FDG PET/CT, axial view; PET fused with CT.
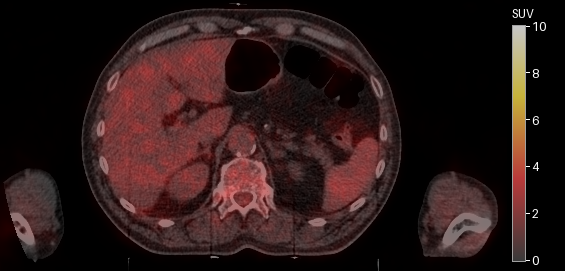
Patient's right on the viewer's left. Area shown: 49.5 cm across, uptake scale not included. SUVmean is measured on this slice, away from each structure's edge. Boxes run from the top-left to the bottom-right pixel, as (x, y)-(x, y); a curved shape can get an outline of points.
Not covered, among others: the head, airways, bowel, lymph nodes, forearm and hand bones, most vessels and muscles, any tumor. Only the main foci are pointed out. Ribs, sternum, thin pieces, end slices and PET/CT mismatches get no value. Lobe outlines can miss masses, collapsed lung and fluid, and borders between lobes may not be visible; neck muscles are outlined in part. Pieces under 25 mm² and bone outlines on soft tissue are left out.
Abdominal level.
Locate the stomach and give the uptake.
At (224, 37)-(282, 95); SUVmean 0.3, well below the liver.
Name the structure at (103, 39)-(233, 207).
Liver, SUVmean 1.9.
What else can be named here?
Inferior vena cava: (198, 129)-(216, 142)
Left humerus: (443, 212)-(489, 246); SUVmean 0.4
Left adrenal gland: (266, 140)-(285, 158)
Aorta: (228, 131)-(254, 155); SUVmean 1.4, below the liver
Spleen: (323, 137)-(377, 210); SUVmean 2.0, similar to the liver
Right adrenal gland: (197, 143)-(210, 156)
Right deep back muscles: (172, 214)-(239, 241); SUVmean 0.9
Pancreas: (303, 136)-(331, 165) and (284, 131)-(293, 138); SUVmean 0.8, below the liver
Vertebra: (218, 159)-(268, 218); SUVmean 2.2
Right ribs: (107, 72)-(119, 90) and (97, 120)-(103, 135) and (100, 156)-(106, 173) and (214, 189)-(220, 202) and (120, 199)-(134, 211) and (158, 220)-(173, 225)
Left kidney: (288, 162)-(303, 179)
Portal and splenic vein: (169, 114)-(185, 135) and (281, 142)-(297, 150) and (188, 109)-(196, 118)
Right kidney: (166, 163)-(208, 199); SUVmean 1.8, similar to the liver
Left ribs: (371, 76)-(382, 96) and (381, 125)-(387, 139) and (377, 159)-(384, 176) and (266, 191)-(272, 205) and (351, 197)-(364, 210) and (309, 219)-(325, 225)
Left deep back muscles: (249, 216)-(311, 242); SUVmean 0.8
Right humerus: (11, 212)-(33, 244); SUVmean 0.9